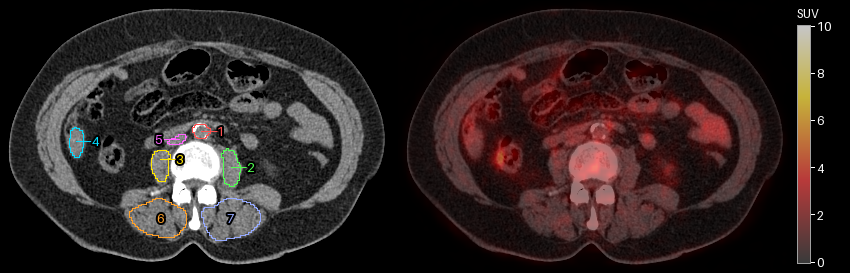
[18F]FDG PET/CT, axial slice; left: CT; right: fused PET/CT.
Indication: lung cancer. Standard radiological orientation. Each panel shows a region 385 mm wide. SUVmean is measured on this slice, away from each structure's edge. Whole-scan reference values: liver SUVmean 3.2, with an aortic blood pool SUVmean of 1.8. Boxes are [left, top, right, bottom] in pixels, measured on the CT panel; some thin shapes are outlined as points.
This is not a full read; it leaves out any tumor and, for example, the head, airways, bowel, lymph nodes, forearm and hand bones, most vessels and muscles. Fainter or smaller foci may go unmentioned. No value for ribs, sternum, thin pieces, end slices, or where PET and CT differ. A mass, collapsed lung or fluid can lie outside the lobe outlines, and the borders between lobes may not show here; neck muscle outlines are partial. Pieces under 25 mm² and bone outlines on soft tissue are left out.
Abdomen.
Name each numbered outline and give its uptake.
1: aorta
2: left psoas, SUVmean 1.2
3: right psoas, SUVmean 1.5
4: liver
5: inferior vena cava
6: right deep back muscles, SUVmean 1.0
7: left deep back muscles, SUVmean 0.9
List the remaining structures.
Vertebrae (parts of two levels): [172, 142, 219, 201] and [204, 185, 216, 203] and [180, 190, 188, 201] and [198, 190, 210, 203] and [189, 210, 199, 229]; SUVmean 2.4